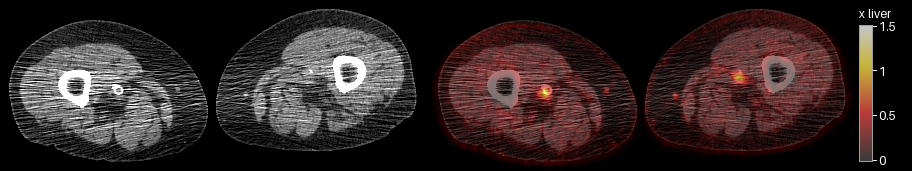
PET/CT with FDG, transverse slice; left: CT; right: fused PET/CT.
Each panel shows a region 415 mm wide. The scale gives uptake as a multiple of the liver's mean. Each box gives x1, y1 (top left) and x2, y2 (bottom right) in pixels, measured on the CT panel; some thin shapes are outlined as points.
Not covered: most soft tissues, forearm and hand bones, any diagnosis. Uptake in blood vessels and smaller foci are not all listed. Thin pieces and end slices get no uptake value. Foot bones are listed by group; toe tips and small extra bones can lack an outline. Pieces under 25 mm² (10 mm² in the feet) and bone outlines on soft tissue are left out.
The slice passes through the thighs.
Left femur, x1=332 y1=55 x2=366 y2=93, about 0.1 x liver. Right femur, x1=58 y1=70 x2=91 y2=107, about 0.1 x liver.